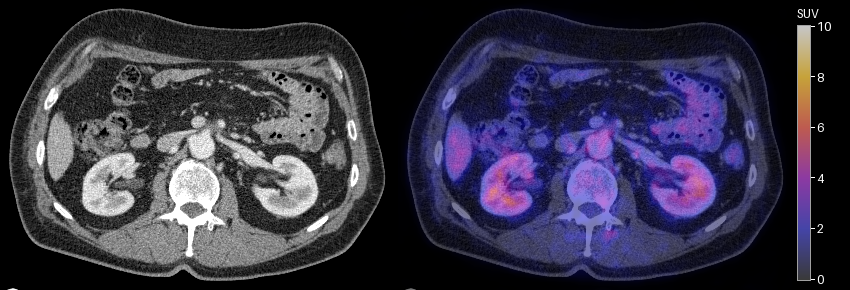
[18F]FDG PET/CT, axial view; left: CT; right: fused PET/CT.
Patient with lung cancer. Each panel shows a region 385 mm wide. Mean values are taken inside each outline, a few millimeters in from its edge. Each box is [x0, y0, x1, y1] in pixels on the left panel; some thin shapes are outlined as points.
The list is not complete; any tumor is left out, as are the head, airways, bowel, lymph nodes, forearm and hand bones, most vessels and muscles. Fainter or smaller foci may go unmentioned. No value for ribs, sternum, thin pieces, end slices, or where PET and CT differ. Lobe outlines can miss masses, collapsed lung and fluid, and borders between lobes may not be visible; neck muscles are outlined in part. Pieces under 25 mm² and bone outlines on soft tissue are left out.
Abdomen.
On this slice:
Left kidney: [252, 156, 318, 216]; mean SUV 3.8
Right kidney: [83, 153, 134, 215]; mean SUV 4.0
Liver: [46, 113, 73, 179]; mean SUV 3.1
Aorta: [189, 134, 214, 158]; mean SUV 3.1
IVC: [157, 133, 181, 152]; mean SUV 2.2
Left paraspinal muscles: [195, 228, 279, 264]; mean SUV 1.3
Right paraspinal muscles: [103, 225, 185, 259]; mean SUV 1.1
Left psoas muscle: [218, 179, 236, 215]; mean SUV 1.2
Right psoas muscle: [152, 176, 167, 210]; mean SUV 0.7
Vertebra: [162, 163, 222, 255]; mean SUV 2.6
Right ribs: [45, 88, 57, 109] and [37, 142, 44, 162] and [54, 203, 71, 218]
Left ribs: [348, 120, 356, 139] and [351, 165, 358, 186] and [308, 216, 327, 230]
On PET there is increased uptake at [93, 189, 98, 195] and [107, 198, 115, 203], in or next to the right kidney (brightest of these: SUV up to 5.8 here).